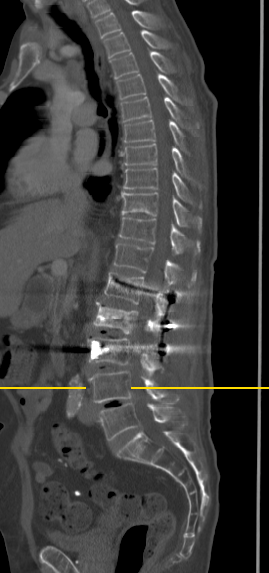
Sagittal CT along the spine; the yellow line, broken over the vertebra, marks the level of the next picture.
The line runs through the body of L4.
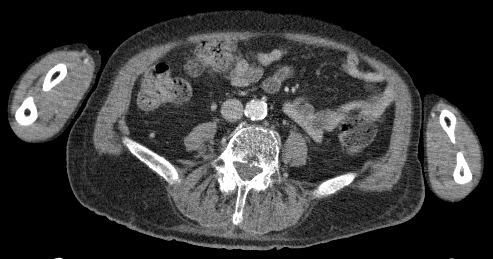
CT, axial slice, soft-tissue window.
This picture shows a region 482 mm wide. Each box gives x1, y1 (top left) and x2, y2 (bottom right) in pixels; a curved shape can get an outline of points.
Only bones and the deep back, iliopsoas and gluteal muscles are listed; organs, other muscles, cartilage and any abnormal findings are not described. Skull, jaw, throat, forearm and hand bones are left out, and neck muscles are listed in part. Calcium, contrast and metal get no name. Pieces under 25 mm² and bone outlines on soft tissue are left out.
| Structure | Location |
|---|---|
| L4 vertebra | x1=212 y1=127 x2=278 y2=223 |
| left ilium | x1=317 y1=174 x2=353 y2=194 |
| right ilium | outline 126,138 163,158 173,167 176,179 166,179 152,170 129,150 124,142 |
| left deep back muscles | x1=246 y1=187 x2=305 y2=233 |
| right deep back muscles | x1=174 y1=171 x2=231 y2=227 |
| left psoas | x1=284 y1=134 x2=305 y2=166 |
| right psoas | x1=188 y1=123 x2=216 y2=153 |